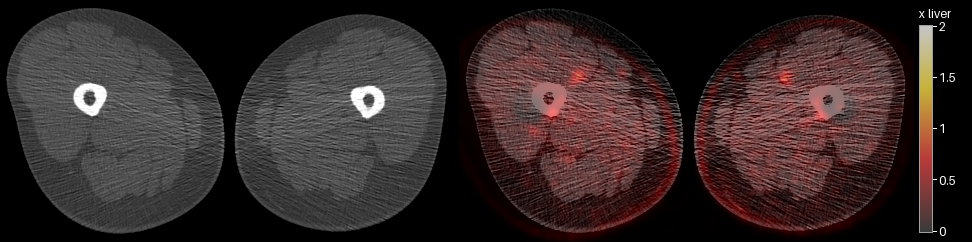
PET/CT with FDG, transverse slice (bone window); CT on the left, PET fused with CT on the right.
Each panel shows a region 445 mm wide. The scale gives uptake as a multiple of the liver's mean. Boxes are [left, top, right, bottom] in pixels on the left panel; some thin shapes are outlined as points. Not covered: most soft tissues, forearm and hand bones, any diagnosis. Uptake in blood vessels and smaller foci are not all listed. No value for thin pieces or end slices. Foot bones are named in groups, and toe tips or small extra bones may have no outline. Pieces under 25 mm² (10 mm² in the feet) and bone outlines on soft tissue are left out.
Thighs.
| Structure | Location | Uptake |
|---|---|---|
| left femur | [349, 84, 386, 119] | mean uptake 0.2 times the liver's |
| right femur | [72, 82, 107, 116] | mean uptake 0.3 times the liver's |